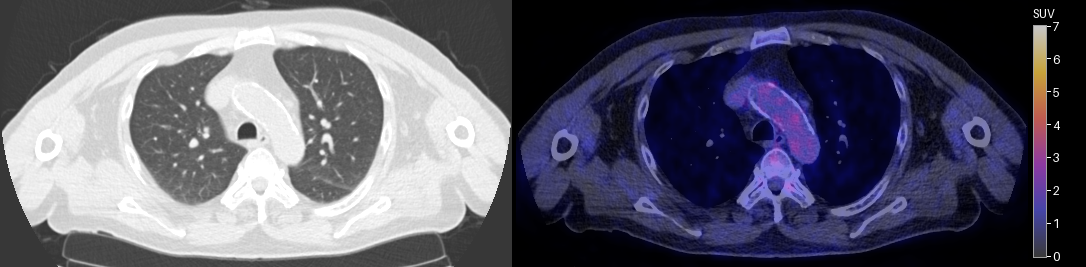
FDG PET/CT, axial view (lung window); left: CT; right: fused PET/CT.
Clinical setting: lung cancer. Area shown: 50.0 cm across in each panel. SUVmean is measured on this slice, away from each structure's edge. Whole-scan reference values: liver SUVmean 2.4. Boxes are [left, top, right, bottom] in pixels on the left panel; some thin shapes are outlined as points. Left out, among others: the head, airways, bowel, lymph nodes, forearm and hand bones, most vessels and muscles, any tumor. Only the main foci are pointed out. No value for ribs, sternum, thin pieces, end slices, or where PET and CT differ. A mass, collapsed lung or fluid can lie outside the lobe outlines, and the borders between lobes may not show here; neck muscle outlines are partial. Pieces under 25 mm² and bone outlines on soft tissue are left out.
Thoracic level.
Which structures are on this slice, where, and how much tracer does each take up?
The left lower lobe is at [291, 178, 351, 203], SUVmean 0.5, well below the liver. The left upper lobe is at [274, 46, 384, 189], SUVmean 0.5, well below the liver. Right upper lobe, [129, 53, 247, 205], SUVmean 0.5, well below the liver. The aorta is at [235, 83, 303, 162], SUVmean 1.9, below the liver. The left deep back muscles are at [268, 201, 299, 228], SUVmean 0.6. Right deep back muscles, [218, 201, 254, 225], SUVmean 0.8. The left humerus is at [447, 117, 474, 146], SUVmean 0.6. The right humerus is at [35, 130, 61, 160], SUVmean 0.6. Left scapula at outline 385,196 390,200 385,210 357,219 341,235 335,236 351,219. The right scapula is at outline 128,196 132,197 143,211 168,228 181,230 184,233 175,234 150,216 122,211 118,204, SUVmean 0.8. Sternum: [235, 27, 273, 48]. Vertebrae (parts of two levels), [244, 149, 277, 176] and [228, 180, 254, 208] and outline 270,180 293,202 291,206 285,206 275,197 265,195 264,193 and [257, 200, 265, 220], SUVmean 1.7. The right ribs are at [186, 46, 203, 57] and [137, 61, 156, 77] and [121, 97, 131, 120] and [126, 146, 145, 183] and [221, 168, 244, 203]. Left ribs: [308, 37, 319, 45] and [348, 47, 368, 62] and [378, 80, 388, 99] and [381, 124, 390, 152] and [276, 171, 297, 202] and outline 369,178 371,183 364,196 350,208 336,214 314,212 316,209 334,206 347,200.